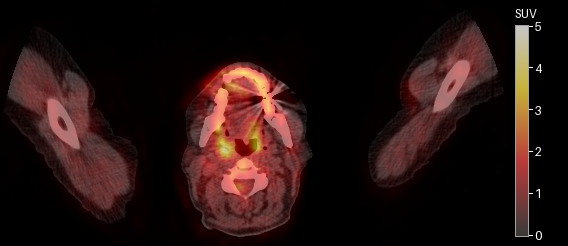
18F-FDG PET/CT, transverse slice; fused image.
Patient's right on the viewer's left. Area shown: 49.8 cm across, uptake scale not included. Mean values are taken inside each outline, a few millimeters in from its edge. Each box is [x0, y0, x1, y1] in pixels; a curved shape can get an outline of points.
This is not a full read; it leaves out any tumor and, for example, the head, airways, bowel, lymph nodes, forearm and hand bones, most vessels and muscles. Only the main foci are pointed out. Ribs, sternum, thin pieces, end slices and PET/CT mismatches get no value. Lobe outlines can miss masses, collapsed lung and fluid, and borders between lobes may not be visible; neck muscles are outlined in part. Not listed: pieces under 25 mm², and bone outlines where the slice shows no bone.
Level of the upper cervical spine.
Left humerus [435, 59, 469, 109]: SUVmean 1.0. The right humerus is at [46, 97, 78, 146], SUVmean 0.9. Cervical vertebrae (parts of two levels): [237, 158, 251, 167] and [221, 166, 267, 197].
A focus of increased uptake lies at the level of the upper neck, right of the midline, in front of the spine, at [218, 137, 232, 156]; peak SUV 4.2 in this picture. Focal uptake at the level of the upper neck, left of the midline, in front of the spine, at [251, 127, 260, 150]: peak SUV 4.0 in this picture. A focus of increased uptake lies at the level of the upper neck, over 4 cm in front of the spine, near the midline, at [234, 70, 264, 95]; peak SUV 3.4 in this picture. There is a focus of increased uptake at the level of the upper neck, right of the midline, in front of the spine (peak SUV 3.2 in this picture), at [217, 125, 219, 133].